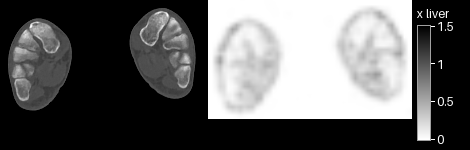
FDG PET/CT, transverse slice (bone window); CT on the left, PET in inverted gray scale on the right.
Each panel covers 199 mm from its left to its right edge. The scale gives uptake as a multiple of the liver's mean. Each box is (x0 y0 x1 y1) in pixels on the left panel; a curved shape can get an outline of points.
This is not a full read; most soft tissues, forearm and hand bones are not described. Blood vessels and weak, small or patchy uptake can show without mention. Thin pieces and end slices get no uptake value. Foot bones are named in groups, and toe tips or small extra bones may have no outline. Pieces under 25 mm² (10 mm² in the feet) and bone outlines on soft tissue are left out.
The slice passes through the ankles or feet.
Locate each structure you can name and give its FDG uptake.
[{"structure": "left metatarsal bones", "location": "(175 55 191 87)"}, {"structure": "right tarsal and metatarsal bones", "location": "(12 21 59 100)", "uptake": "mean uptake 0.1 times the liver's"}, {"structure": "left tarsal bones", "location": "(140 12 188 69)", "uptake": "mean uptake 0.1 times the liver's"}]